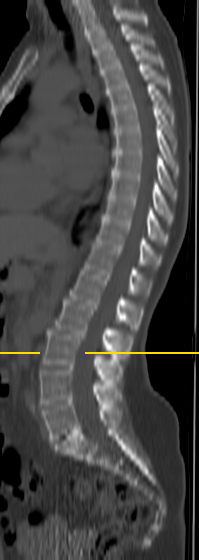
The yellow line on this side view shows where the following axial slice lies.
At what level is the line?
Level: L3.
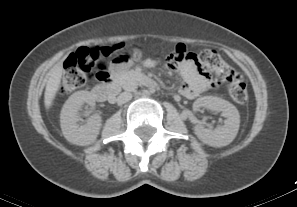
Transverse CT slice, soft-tissue window.
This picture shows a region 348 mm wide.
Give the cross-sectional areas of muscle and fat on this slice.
Skeletal muscle: 107 cm², mean density 3 HU
Visceral fat: 76 cm², mean density -85 HU
Subcutaneous fat: 193 cm²